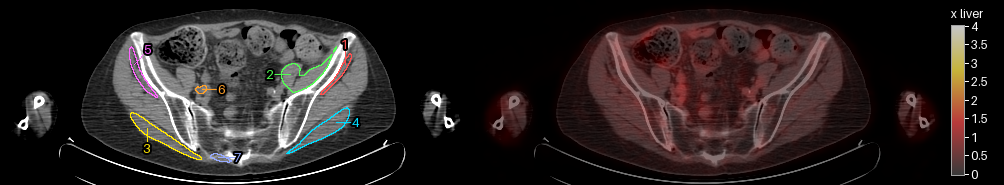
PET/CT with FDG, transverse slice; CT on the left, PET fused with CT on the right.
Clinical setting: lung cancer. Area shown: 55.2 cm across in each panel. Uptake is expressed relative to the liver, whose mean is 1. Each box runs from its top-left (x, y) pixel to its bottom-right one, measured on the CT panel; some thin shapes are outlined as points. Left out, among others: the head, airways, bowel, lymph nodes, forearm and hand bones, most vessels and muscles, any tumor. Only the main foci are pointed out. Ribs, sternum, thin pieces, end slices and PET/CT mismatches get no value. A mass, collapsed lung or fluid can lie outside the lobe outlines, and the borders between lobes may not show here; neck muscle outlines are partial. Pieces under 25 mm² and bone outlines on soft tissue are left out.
Pelvic level.
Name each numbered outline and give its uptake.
1: left gluteus minimus
2: left iliopsoas muscle, about 0.3 x liver
3: right gluteus maximus, about 0.3 x liver
4: left gluteus maximus, about 0.3 x liver
5: right gluteus minimus
6: right iliac vein
7: right paraspinal muscles
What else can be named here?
Left iliac artery: (280, 80) to (284, 86)
Right iliac artery: (201, 75) to (208, 82)
Left iliac vein: (274, 85) to (283, 95)
Left gluteus medius: outline (357, 53) (365, 61) (365, 78) (361, 89) (307, 127) (308, 117) (316, 103) (345, 76); about 0.3 x liver
Right gluteus medius: outline (121, 56) (142, 91) (165, 112) (168, 127) (158, 124) (120, 98) (115, 87) (114, 68) (116, 60); about 0.4 x liver
Right iliopsoas muscle: (151, 57) to (195, 95); about 0.4 x liver
Left iliac bone: outline (348, 32) (355, 37) (346, 50) (340, 67) (331, 81) (315, 96) (295, 141) (284, 147) (281, 131) (287, 108) (285, 102) (292, 95) (312, 85) (324, 73) (344, 34); about 0.3 x liver
Right iliac bone: outline (135, 32) (142, 34) (144, 48) (159, 80) (171, 92) (188, 101) (194, 149) (179, 139) (163, 99) (145, 78) (137, 50) (130, 38); about 0.4 x liver
Sacrum: (190, 103) to (284, 164); about 0.2 x liver